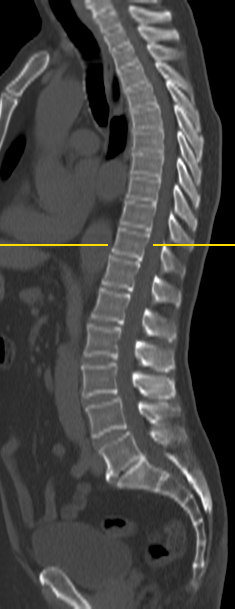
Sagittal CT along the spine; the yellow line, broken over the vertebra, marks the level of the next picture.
The slice is at T11.
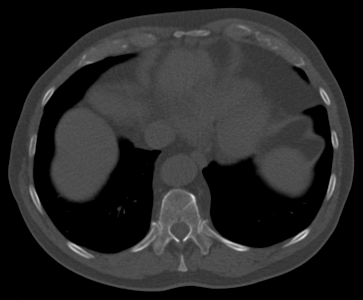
CT, axial slice, bone window.
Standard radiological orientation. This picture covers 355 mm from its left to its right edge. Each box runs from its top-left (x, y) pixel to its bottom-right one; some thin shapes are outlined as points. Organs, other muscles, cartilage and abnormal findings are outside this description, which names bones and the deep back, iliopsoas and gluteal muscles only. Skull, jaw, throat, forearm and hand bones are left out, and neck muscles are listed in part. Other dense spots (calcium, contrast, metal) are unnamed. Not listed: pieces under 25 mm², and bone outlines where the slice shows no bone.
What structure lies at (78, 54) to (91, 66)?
Right rib 6.
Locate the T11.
At (154, 189) to (211, 253).
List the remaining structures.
Left paraspinal muscles: (188, 248) to (250, 273)
Left rib 11: (200, 221) to (247, 249)
Right rib 8: (29, 135) to (36, 156)
Right rib 9: (30, 186) to (42, 212)
Left rib 8: (331, 131) to (338, 148)
Part of T10: (179, 254) to (187, 271)
Right paraspinal muscles: (111, 251) to (176, 275)
Right rib 10: (68, 242) to (92, 258)
Left rib 10: (284, 229) to (308, 246)
Left rib 9: (326, 174) to (335, 199)
Right rib 11: (132, 224) to (159, 250)
Right rib 7: (42, 89) to (53, 105)
Sternum: (190, 29) to (204, 35)
Left rib 7: (320, 88) to (329, 105)